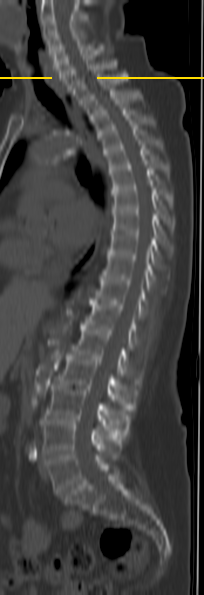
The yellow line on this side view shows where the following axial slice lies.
Level: C7.
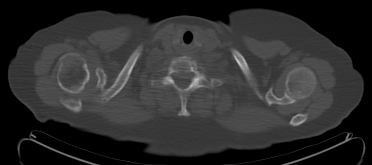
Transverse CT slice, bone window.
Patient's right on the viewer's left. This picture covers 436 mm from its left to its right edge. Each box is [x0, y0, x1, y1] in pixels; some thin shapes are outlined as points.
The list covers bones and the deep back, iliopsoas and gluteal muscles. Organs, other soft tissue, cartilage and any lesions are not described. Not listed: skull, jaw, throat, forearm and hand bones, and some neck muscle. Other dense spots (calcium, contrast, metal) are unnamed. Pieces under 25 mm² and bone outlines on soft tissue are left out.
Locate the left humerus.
At [285, 66, 315, 98].
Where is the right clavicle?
Outline 136,51 136,60 121,88 109,98 99,100 98,93 114,82.
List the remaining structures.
Left 1st rib: [211, 79, 222, 84]
Part of C6: [174, 57, 189, 61]
Left scapula: [265, 86, 302, 106] and [290, 113, 307, 125]
Right humerus: [57, 53, 89, 91]
Right deep back muscles: [155, 88, 177, 109]
C7 vertebra: [168, 60, 198, 74]
Part of T1: outline 197,74 215,85 212,88 200,86 188,93 185,102 187,115 179,114 181,93 171,83 160,87 152,84 153,80 171,78 182,93
Left deep back muscles: [189, 92, 210, 112]
Left clavicle: [234, 51, 252, 85] and [256, 91, 264, 99]
Right scapula: [61, 98, 81, 111] and [90, 69, 105, 90] and [68, 80, 88, 93]